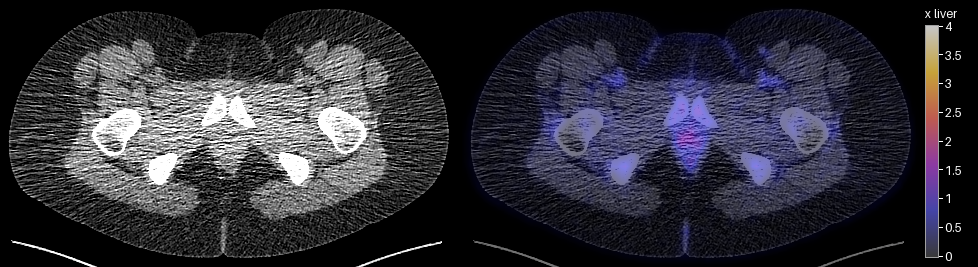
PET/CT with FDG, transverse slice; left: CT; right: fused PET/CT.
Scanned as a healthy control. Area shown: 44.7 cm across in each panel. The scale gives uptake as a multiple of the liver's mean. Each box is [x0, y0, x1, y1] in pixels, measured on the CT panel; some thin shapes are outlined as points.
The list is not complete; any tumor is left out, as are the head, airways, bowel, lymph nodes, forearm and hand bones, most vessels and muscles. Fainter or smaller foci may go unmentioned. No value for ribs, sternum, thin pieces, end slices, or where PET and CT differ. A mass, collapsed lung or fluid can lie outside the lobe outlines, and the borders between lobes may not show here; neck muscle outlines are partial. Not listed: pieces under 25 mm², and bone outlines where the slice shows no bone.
The slice passes through the pelvis.
Left gluteus maximus [254, 144, 382, 217]: mean uptake 0.2 times the liver's. Right gluteus maximus [71, 145, 196, 214]: mean uptake 0.2 times the liver's. The left iliopsoas is at [312, 90, 328, 107]. Right iliopsoas at [131, 87, 145, 106]. Left ischium, [277, 151, 308, 184], mean uptake 0.6 times the liver's. Left pubic bone [229, 93, 254, 130]: mean uptake 0.9 times the liver's. The right ischium is at [148, 153, 178, 184], mean uptake 0.6 times the liver's. The right pubic bone is at [202, 91, 227, 127], mean uptake 0.9 times the liver's. Left femur [317, 107, 365, 153]: mean uptake 0.3 times the liver's. The right femur is at [92, 108, 141, 155], mean uptake 0.3 times the liver's.